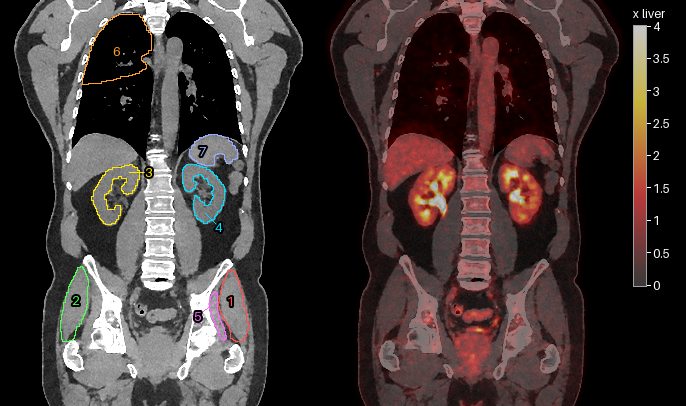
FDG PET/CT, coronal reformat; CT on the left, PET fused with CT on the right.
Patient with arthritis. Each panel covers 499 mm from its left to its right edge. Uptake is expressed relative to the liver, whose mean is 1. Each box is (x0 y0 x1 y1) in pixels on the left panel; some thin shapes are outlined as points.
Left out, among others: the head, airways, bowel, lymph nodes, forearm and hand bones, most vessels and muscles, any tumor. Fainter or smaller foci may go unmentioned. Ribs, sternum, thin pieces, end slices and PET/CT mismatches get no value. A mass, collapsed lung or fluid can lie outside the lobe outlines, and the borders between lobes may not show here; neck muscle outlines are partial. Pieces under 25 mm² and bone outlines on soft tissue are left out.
The plane lies in the back part of the trunk.
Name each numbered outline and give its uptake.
1: left gluteus medius, mean uptake 0.2 times the liver's
2: right gluteus medius, mean uptake 0.2 times the liver's
3: right kidney, mean uptake 1.9 times the liver's
4: left kidney, mean uptake 1.8 times the liver's
5: left gluteus minimus, mean uptake 0.3 times the liver's
6: right upper lobe, mean uptake 0.2 times the liver's
7: spleen, mean uptake 0.8 times the liver's
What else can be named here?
Urinary bladder: (151 327 165 335)
Liver: (69 132 137 189); mean uptake on this slice 1.1 times the whole liver's mean
Left lower lobe: (179 70 240 151) and (179 72 187 93); mean uptake 0.2 times the liver's
Right lower lobe: (72 66 151 156); mean uptake 0.3 times the liver's
Left upper lobe: (166 11 231 76); mean uptake 0.2 times the liver's
Aorta: (161 37 182 148); mean uptake 0.8 times the liver's
Pulmonary artery: (185 69 194 86)
Left gluteus maximus: (221 375 246 405); mean uptake 0.2 times the liver's
Right gluteus maximus: (63 382 85 405); mean uptake 0.2 times the liver's
Right gluteus minimus: outline 92,284 100,296 100,310 93,320 88,334 75,340 75,337 82,333 90,311 90,287; mean uptake 0.3 times the liver's
Left psoas: (173 187 199 273); mean uptake 0.2 times the liver's
Left iliopsoas: (191 270 215 291); mean uptake 0.1 times the liver's
Right iliopsoas: (98 189 144 294); mean uptake 0.2 times the liver's
Left ilium, acetabulum and ischium: outline 224,259 229,259 232,265 212,287 207,299 207,310 215,331 210,337 206,349 190,360 186,375 180,379 177,375 177,370 187,360 187,342 193,319 193,311 190,305 192,295 200,294 207,288; mean uptake 0.4 times the liver's
Right ilium and acetabulum: outline 88,254 92,257 102,283 120,299 118,320 120,321 123,344 125,345 125,350 122,353 120,351 107,350 107,347 112,343 113,336 107,331 93,326 93,321 101,313 102,295 93,276 82,263 83,257; mean uptake 0.5 times the liver's
Right inferior pubic (ischiopubic) ramus and ischium: (127 364 135 376)
Sacrum: (143 280 171 289); mean uptake 0.5 times the liver's
Left femur: (224 344 243 373) and (207 335 214 344); mean uptake 0.2 times the liver's
Right femur: (63 340 82 370) and (90 327 112 348); mean uptake 0.2 times the liver's
Left scapula: outline 210,0 223,6 225,9 227,7 228,9 235,9 239,5 239,0 246,0 240,9 240,13 242,14 245,31 252,36 252,43 248,45 245,43 244,26 240,17 232,9 225,10
Right scapula: outline 66,0 72,0 72,4 77,9 87,9 94,2 98,1 93,6 91,6 90,8 88,9 81,9 76,14 71,22 69,29 69,33 70,34 69,44 66,49 62,50 61,48 62,40 68,35 69,22 73,14 73,10
Vertebrae (parts of 10 levels): (132 0 167 15) and (147 17 164 28) and (152 30 162 33) and (147 149 162 151) and (147 154 168 170) and (144 174 172 191) and (145 195 174 211) and (145 216 174 234) and (143 239 173 256) and (141 260 173 278); mean uptake 0.7 times the liver's
Right ribs: (124 0 134 8) and (143 16 145 20) and (99 19 107 25) and (89 37 93 45) and (82 55 87 64) and (77 72 82 81) and (77 90 81 98) and (73 107 76 116) and (69 127 73 139) and (66 151 69 161) and (66 182 70 189)
Left ribs: (174 0 189 8) and (204 17 213 23) and (219 34 225 40) and (226 50 232 58) and (232 69 236 78) and (235 85 239 94) and (235 102 240 110) and (238 122 242 134) and (243 146 246 156) and (244 177 246 185)
On PET there is increased uptake at (159 329 166 330), in or next to the urinary bladder (peak uptake 2.9 times the liver's mean). On PET there is increased uptake at (186 169 201 184), (193 185 208 205) and (207 175 212 180), in or next to the left kidney (highest among them: peak over 4 x liver, where the scale ends). On PET there is increased uptake at (98 170 136 215), (103 209 113 220) and (112 171 115 174), in or next to the right kidney (brightest of these: peak over 4 x liver, where the scale ends).